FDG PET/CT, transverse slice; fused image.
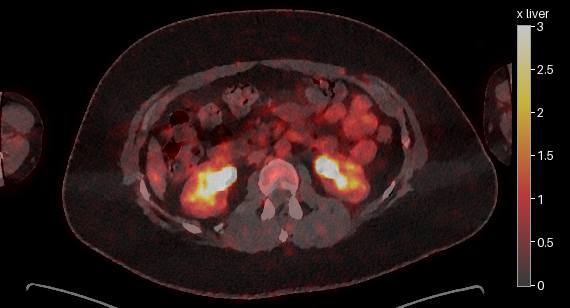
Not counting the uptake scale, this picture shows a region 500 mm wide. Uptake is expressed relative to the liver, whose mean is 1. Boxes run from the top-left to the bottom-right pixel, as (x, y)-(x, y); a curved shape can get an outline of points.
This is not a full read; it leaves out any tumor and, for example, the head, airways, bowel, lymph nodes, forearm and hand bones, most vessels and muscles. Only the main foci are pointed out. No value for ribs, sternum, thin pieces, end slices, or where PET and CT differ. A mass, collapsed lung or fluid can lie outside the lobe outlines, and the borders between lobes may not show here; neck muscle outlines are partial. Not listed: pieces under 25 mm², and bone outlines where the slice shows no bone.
Abdominal level.
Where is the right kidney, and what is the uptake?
At (179, 161)-(229, 215); over 3 x liver, where the scale ends.
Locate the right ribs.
At (140, 182)-(148, 201) and (183, 224)-(200, 232) and (215, 224)-(222, 230).
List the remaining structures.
Left psoas: (298, 167)-(314, 195)
Right deep back muscles: (224, 216)-(277, 249); mean uptake 0.2 times the liver's
Left ribs: (403, 139)-(408, 147) and (383, 182)-(394, 199)
Aorta: (275, 139)-(291, 155)
Left kidney: (321, 156)-(369, 201); mean uptake 2.1 times the liver's
Left deep back muscles: (291, 207)-(348, 246); mean uptake 0.2 times the liver's
Pancreas: (232, 135)-(258, 151)
Inferior vena cava: (249, 150)-(264, 161)
Right psoas: (248, 174)-(259, 203)
Liver: (147, 139)-(165, 197); here 0.7 times the whole liver's mean
Vertebrae (parts of two levels): (261, 159)-(303, 220) and (290, 205)-(294, 215) and (269, 207)-(274, 217) and (281, 232)-(286, 240); mean uptake 0.7 times the liver's
On PET there is increased uptake at (315, 156)-(347, 188), in or next to the left kidney (peak over 3 x liver, where the scale ends). Increased uptake in or close to the right kidney lies at (195, 166)-(236, 199); peak over 3 x liver, where the scale ends.